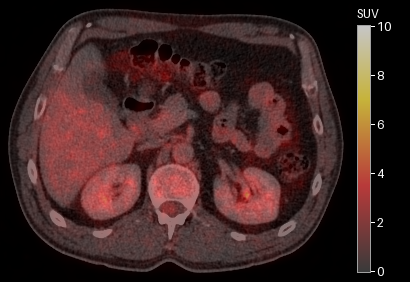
18F-FDG PET/CT, axial slice; fused image.
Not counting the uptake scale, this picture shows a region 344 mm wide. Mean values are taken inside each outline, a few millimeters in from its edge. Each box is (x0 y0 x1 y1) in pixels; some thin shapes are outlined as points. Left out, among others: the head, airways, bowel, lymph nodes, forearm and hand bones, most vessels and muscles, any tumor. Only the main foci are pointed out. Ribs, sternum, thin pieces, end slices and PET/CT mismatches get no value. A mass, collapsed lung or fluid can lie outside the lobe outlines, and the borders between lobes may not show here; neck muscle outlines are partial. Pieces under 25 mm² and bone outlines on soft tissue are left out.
Abdominal level.
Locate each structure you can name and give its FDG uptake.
The gallbladder is at (82 72 117 110), SUVmean 0.7. Left kidney, (213 168 280 224), SUVmean 2.2. Right kidney (81 163 140 219): SUVmean 2.3. The liver is at (39 44 134 205), SUVmean 1.9. Pancreas, (158 94 187 117), SUVmean 1.0. Aorta (172 143 194 162): SUVmean 1.5. The inferior vena cava is at (142 138 160 147). Portal and splenic vein, (150 108 195 131), SUVmean 1.3. The left deep back muscles are at (176 226 246 259), SUVmean 0.6. The right deep back muscles are at (99 225 163 254), SUVmean 0.7. Vertebra, (148 165 198 207) and (158 212 187 237), SUVmean 2.5. Right ribs: (35 94 46 117) and (28 158 35 182) and (50 211 64 225) and (93 229 111 236). Left ribs: (302 81 317 93) and (313 115 321 133) and (313 174 320 193) and (279 222 295 234) and (232 232 244 239).